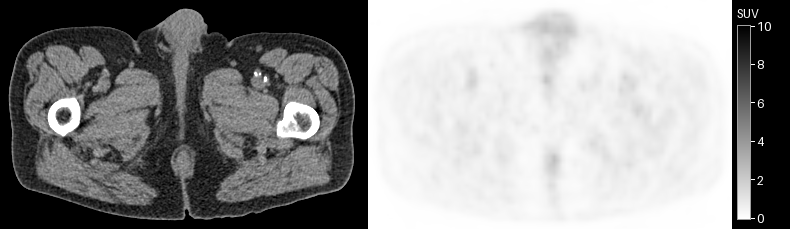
FDG PET/CT, transverse slice; left: CT; right: PET, darker meaning more uptake.
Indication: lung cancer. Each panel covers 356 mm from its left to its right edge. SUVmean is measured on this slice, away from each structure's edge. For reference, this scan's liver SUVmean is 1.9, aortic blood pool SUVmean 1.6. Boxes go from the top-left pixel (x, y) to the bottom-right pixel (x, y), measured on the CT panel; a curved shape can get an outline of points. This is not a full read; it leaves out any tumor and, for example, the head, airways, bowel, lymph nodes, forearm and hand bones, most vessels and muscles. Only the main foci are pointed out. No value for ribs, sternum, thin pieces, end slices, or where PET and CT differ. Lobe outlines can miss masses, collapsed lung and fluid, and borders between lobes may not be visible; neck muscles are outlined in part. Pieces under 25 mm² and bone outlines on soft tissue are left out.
Upper thighs.
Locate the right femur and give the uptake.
At (48, 98) to (79, 135); SUVmean 0.7.
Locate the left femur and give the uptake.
At (277, 102) to (319, 138); SUVmean 0.8.
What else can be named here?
Left gluteus maximus: (221, 148) to (327, 201); SUVmean 0.6
Right gluteus maximus: (39, 148) to (150, 203); SUVmean 0.5